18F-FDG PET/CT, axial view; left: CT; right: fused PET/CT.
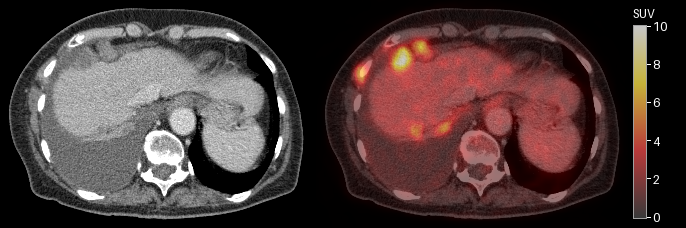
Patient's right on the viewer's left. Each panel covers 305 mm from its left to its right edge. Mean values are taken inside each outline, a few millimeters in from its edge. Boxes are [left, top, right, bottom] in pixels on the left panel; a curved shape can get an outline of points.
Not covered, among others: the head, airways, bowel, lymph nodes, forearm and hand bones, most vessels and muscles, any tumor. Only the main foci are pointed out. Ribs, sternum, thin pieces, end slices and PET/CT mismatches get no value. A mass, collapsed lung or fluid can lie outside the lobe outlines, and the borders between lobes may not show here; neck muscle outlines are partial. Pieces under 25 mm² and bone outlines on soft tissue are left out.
Level of the lung bases and upper abdomen.
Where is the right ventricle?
At [201, 57, 211, 64].
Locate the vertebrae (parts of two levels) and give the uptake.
At [144, 131, 183, 164] and [172, 169, 186, 176] and [143, 171, 151, 174] and outline 141,175 151,175 163,182 180,175 185,175 185,178 182,181 174,182 163,194 159,185 154,182 144,181; SUVmean 2.3.
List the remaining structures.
Left deep back muscles: [169, 186, 216, 205]; SUVmean 1.0
Left lower lobe: outline 268,74 271,74 276,97 277,139 267,168 250,188 237,193 226,193 203,184 189,156 189,146 197,134 203,153 224,171 232,174 248,172 264,161 271,147 274,112 268,88 257,77; SUVmean 0.8, well below the liver
Stomach: [203, 100, 251, 130]; SUVmean 2.3, similar to the liver
Left upper lobe: [248, 48, 270, 74]
Right ribs: [67, 34, 82, 47] and [44, 62, 54, 76] and [38, 95, 43, 110] and [41, 140, 49, 162] and [78, 191, 103, 199]
Aorta: [169, 108, 196, 134]; SUVmean 2.2, similar to the liver
Spleen: [201, 123, 262, 168]; SUVmean 2.4, similar to the liver
Inferior vena cava: [131, 88, 157, 104]; SUVmean 2.1, below the liver
Liver: [54, 48, 262, 136]; SUVmean 2.5 away from the focus
Right deep back muscles: [117, 185, 159, 204]; SUVmean 0.9
Left ribs: [261, 55, 274, 73] and [277, 98, 283, 113] and [274, 138, 280, 159] and [186, 164, 191, 174] and [226, 192, 248, 201]
A focus of increased uptake lies at the edge of a right rib, at [40, 66, 50, 82]; peak SUV 6.1 in this picture. Focal uptake at the edge of the liver, at [94, 125, 105, 137]: peak SUV 5.3 in this picture.
There is also increased uptake at [74, 40, 113, 73] and [121, 120, 134, 132] (brightest of these: peak SUV 9.9 in this picture).